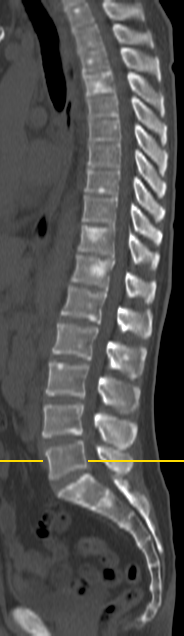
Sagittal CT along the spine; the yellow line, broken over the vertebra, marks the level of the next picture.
Level: L5.
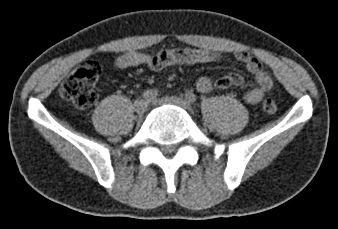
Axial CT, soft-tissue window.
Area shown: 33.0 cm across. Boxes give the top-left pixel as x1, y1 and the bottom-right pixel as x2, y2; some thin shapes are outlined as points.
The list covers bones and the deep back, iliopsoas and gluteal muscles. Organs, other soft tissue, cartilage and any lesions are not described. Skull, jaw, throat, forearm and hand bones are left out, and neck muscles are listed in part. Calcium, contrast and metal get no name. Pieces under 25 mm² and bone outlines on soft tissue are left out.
L5 vertebra: x1=124 y1=105 x2=209 y2=147 and outline 152,149 166,160 173,160 181,149 185,149 194,160 194,164 184,162 173,172 173,191 167,191 163,169 156,162 143,164 144,157. Left ilium at outline 307,94 311,97 311,116 261,145 246,163 237,187 230,190 224,181 230,146 254,139 279,125 298,100. Right ilium: outline 29,97 41,103 48,115 69,133 107,149 114,177 110,188 98,182 94,168 79,148 29,118. Sacrum: x1=215 y1=145 x2=223 y2=158. Left deep back muscles at x1=179 y1=166 x2=224 y2=207. Right deep back muscles at x1=117 y1=161 x2=164 y2=205. Left gluteus medius at outline 296,124 301,127 298,136 267,167 246,176 246,166 260,147. The right gluteus medius is at outline 37,126 45,127 76,147 90,164 92,176 80,173 60,156 37,133. Left psoas: x1=200 y1=97 x2=245 y2=133. Left iliacus: x1=242 y1=132 x2=255 y2=139. The right psoas is at x1=93 y1=95 x2=133 y2=136.